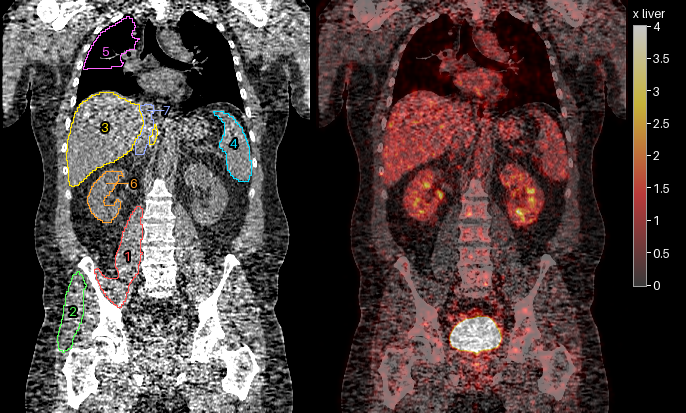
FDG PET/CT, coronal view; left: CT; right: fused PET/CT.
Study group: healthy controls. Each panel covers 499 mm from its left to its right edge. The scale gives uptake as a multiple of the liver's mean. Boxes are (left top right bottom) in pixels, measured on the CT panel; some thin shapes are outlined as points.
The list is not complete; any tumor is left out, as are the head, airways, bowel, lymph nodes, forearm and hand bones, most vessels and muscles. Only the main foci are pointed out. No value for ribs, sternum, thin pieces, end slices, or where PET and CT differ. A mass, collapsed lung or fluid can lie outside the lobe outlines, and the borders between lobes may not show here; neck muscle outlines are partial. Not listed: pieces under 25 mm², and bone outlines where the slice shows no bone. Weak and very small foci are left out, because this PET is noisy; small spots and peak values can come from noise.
The plane lies in the middle of the trunk.
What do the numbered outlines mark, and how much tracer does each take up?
1: right iliopsoas muscle, about 0.1 x liver
2: right gluteus medius, about 0.3 x liver
3: liver, mean uptake on this slice 1.1 times the whole liver's mean
4: spleen, about 0.8 x liver
5: upper lobe of the right lung, about 0.2 x liver
6: right kidney, about 1.4 x liver
7: IVC, about 0.8 x liver
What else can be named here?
Right adrenal: (133 157 139 164)
Left kidney: (184 165 228 226); about 1.5 x liver
Lower lobe of the left lung: (182 79 242 115); about 0.2 x liver
Lower lobe of the right lung: (77 79 139 104); about 0.3 x liver
Middle lobe of the right lung: (79 67 128 81); about 0.2 x liver
Upper lobe of the left lung: (180 13 238 93); about 0.3 x liver
Stomach with its contents: (182 116 209 141); about 0.8 x liver
Left atrium: (141 70 173 93); about 0.9 x liver
Aorta: (157 120 174 178) and (164 37 181 53); about 0.7 x liver
Portal or splenic vein: (196 148 207 151)
Pulmonary artery: (176 51 190 62) and (126 60 142 69); about 0.6 x liver
Left gluteus medius: (226 267 258 342); about 0.2 x liver
Left gluteus minimus: (219 294 238 342); about 0.2 x liver
Right gluteus minimus: (73 286 98 345); about 0.3 x liver
Left iliopsoas muscle: (173 204 220 302); about 0.2 x liver
Left iliac bone and acetabulum: outline 227,255 234,255 239,264 235,264 232,268 217,300 217,318 224,334 223,337 217,342 208,344 207,350 210,356 207,361 191,362 194,335 200,321 200,302 203,302 218,285 223,274; about 0.6 x liver
Left ischiopubic ramus and ischium: (175 372 184 384)
Right iliac bone and acetabulum: outline 86,256 92,261 93,273 102,293 119,309 121,331 126,338 126,353 128,354 128,361 126,362 112,361 115,346 109,340 100,340 94,337 93,332 99,323 98,300 90,281 77,267 77,264; about 0.5 x liver
Right ischiopubic ramus: (134 373 142 386)
Sacrum: (149 291 171 298)
Left femur: (205 338 257 400); about 0.3 x liver
Right femur: (62 337 114 409); about 0.4 x liver
Left humerus: (263 3 270 12)
Right humerus: (37 0 59 22); about 0.3 x liver
Left scapula: (232 0 266 27); about 0.4 x liver
Right scapula: (52 0 84 30); about 0.6 x liver
Vertebrae (parts of 7 levels): (152 0 165 6) and (155 7 163 18) and (149 180 170 195) and (143 201 173 217) and (143 224 173 241) and (141 246 174 264) and (143 267 175 286); about 0.7 x liver
Right ribs: (112 15 121 21) and (94 26 100 33) and (83 44 89 52) and (77 62 81 68) and (73 78 78 85) and (70 97 75 106) and (65 119 69 129) and (62 144 65 151) and (63 167 67 173) and (65 190 70 198)
Left ribs: (195 12 206 18) and (216 23 223 30) and (229 41 232 47) and (233 57 237 63) and (236 73 240 80) and (240 89 245 99) and (246 107 249 116) and (249 132 254 141) and (253 158 256 166) and (249 189 253 197)
Increased uptake in or close to the left kidney lies at (199 208 212 220), (210 187 218 192) and (211 196 218 207); highest among them: peak above the display maximum of 4 x liver. On PET there is increased uptake at (97 198 103 205), (107 182 112 188) and (121 190 126 198), in or next to the right kidney (highest among them: up to 3.4 x liver).
There is also increased uptake at (133 315 185 353) (peak above the display maximum of 4 x liver).